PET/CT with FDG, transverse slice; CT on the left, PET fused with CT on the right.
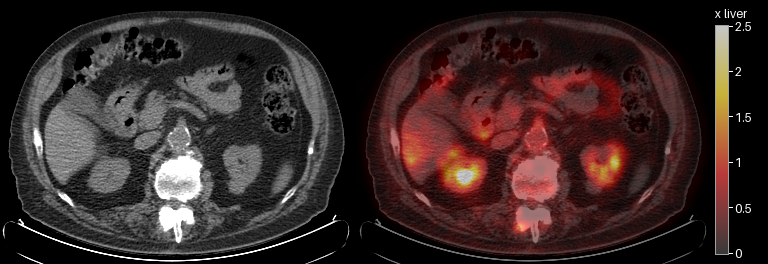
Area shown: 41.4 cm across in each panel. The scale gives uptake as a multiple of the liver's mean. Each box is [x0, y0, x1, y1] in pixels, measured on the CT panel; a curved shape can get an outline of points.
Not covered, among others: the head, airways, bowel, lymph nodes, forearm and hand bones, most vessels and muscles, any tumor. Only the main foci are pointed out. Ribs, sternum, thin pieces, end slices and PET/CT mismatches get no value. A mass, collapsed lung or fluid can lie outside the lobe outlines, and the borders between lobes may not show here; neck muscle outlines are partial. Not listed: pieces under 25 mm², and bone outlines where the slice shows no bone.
Abdominal level.
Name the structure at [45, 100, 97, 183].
Liver, here 0.8 times the whole liver's mean.
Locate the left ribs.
At [309, 147, 312, 153] and [282, 188, 295, 202].
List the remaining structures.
IVC: [134, 131, 159, 148]; about 0.7 x liver
Vertebrae (parts of two levels): [155, 158, 200, 201] and [162, 209, 187, 241] and [159, 211, 163, 221] and [186, 211, 193, 223]; about 0.6 x liver
Spleen: [272, 163, 292, 192]
Left kidney: [223, 145, 260, 186]; about 1.1 x liver
Aorta: [167, 128, 191, 149]; about 0.7 x liver
Portal or splenic vein: [173, 101, 205, 119] and [153, 106, 166, 121]
Right psoas muscle: [146, 190, 149, 197]
Gallbladder: [66, 88, 104, 122]; about 0.4 x liver
Stomach with its contents: [118, 81, 143, 98]
Pancreas: [139, 90, 169, 128] and [179, 92, 186, 103]; about 0.5 x liver
Right ribs: [34, 129, 41, 154] and [58, 192, 72, 205]
Left adrenal: [205, 125, 215, 135]
Right paraspinal muscles: [124, 216, 169, 241]; about 0.3 x liver
Left paraspinal muscles: [186, 214, 222, 241]; about 0.2 x liver
Right kidney: [89, 159, 129, 192]; about 2.0 x liver
Increased uptake in or close to the left kidney lies at [255, 160, 259, 164]; up to 2.1 x liver. On PET there is increased uptake at [99, 170, 117, 183], in or next to the right kidney (peak above the display maximum of 2.5 x liver).